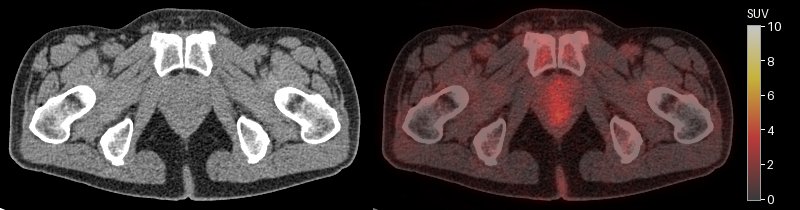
18F-FDG PET/CT, axial view; CT on the left, PET fused with CT on the right.
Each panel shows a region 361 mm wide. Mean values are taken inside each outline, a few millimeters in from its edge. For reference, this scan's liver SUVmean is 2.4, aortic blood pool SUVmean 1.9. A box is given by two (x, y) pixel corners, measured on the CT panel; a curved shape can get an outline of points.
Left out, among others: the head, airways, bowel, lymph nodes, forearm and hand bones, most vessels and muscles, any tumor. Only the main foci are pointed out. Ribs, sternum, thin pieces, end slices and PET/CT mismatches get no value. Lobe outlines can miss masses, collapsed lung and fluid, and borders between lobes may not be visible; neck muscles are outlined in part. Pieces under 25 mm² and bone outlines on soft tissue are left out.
Pelvic level.
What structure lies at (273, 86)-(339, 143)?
Left femur, mean SUV 0.6.
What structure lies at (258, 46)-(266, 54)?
Left femoral artery.
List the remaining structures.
Right gluteus maximus: (25, 141)-(163, 182); mean SUV 0.6
Right iliopsoas muscle: (64, 51)-(98, 79); mean SUV 0.9
Left iliopsoas muscle: (272, 52)-(305, 82); mean SUV 0.9
Left femoral vein: (249, 46)-(255, 54)
Right femoral artery: (102, 43)-(111, 51)
Right femoral vein: (112, 44)-(120, 51)
Left ischium: (236, 117)-(269, 162); mean SUV 1.2
Left gluteus maximus: (209, 144)-(343, 180); mean SUV 0.6
Left pubis: (186, 32)-(215, 76); mean SUV 1.8
Right femur: (29, 84)-(96, 143); mean SUV 0.6
Right ischium: (101, 118)-(132, 165); mean SUV 1.0
Right pubis: (150, 32)-(181, 76); mean SUV 2.3